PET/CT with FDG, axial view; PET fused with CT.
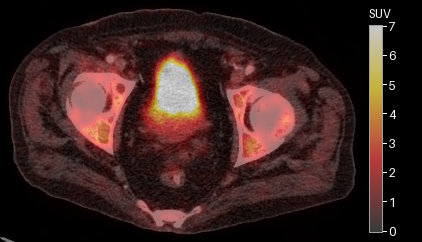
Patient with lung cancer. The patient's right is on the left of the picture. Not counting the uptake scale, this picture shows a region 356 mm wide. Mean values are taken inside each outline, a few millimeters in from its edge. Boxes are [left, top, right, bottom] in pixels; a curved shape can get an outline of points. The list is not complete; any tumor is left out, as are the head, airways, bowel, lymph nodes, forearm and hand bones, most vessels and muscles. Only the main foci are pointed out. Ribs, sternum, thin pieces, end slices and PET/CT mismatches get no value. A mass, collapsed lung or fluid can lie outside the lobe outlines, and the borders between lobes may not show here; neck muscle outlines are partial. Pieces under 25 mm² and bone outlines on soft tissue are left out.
Pelvic level.
| Structure | Location | Uptake |
|---|---|---|
| urinary bladder | [154, 78, 206, 128] and [169, 135, 181, 140] | peak above SUV 7, the top of the scale |
| left external iliac or femoral artery | [245, 64, 253, 73] | - |
| right external iliac or femoral artery | [107, 54, 113, 63] | - |
| left external iliac or femoral vein | [231, 68, 244, 83] | - |
| right external iliac or femoral vein | [114, 57, 126, 69] | - |
| left gluteus maximus | [211, 168, 330, 213] | SUVmean 0.6 |
| right gluteus maximus | outline 36,150 59,154 101,174 129,194 136,210 122,209 72,181 37,172 31,163 31,154 | SUVmean 0.6 |
| left gluteus medius | [293, 127, 330, 169] | SUVmean 0.8 |
| right gluteus medius | [20, 84, 55, 144] | SUVmean 0.8 |
| left gluteus minimus | outline 313,114 316,116 316,124 309,140 300,147 291,150 294,141 305,129 | - |
| right gluteus minimus | outline 47,77 50,79 53,100 75,128 76,135 63,132 43,106 42,87 | SUVmean 0.6 |
| left iliopsoas | [260, 73, 306, 90] | SUVmean 0.8 |
| right iliopsoas | [63, 50, 107, 70] | SUVmean 1.1 |
| left ilium and acetabulum | [227, 85, 283, 166] | SUVmean 2.4 |
| right ilium and acetabulum | [68, 73, 135, 153] | SUVmean 2.3 |
| sacrum | outline 137,201 143,201 150,211 178,210 189,213 196,207 199,207 199,210 188,215 179,226 174,226 174,222 169,220 157,224 153,216 142,209 | SUVmean 1.4 |
| left femur | [250, 94, 295, 138] | SUVmean 1.7 |
| right femur | [72, 83, 106, 116] | SUVmean 1.1 |
On PET there is increased uptake at [152, 59, 199, 117], in or next to the urinary bladder (peak above SUV 7, the top of the scale).